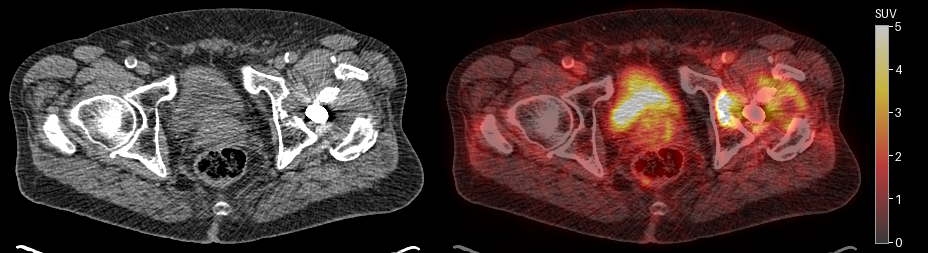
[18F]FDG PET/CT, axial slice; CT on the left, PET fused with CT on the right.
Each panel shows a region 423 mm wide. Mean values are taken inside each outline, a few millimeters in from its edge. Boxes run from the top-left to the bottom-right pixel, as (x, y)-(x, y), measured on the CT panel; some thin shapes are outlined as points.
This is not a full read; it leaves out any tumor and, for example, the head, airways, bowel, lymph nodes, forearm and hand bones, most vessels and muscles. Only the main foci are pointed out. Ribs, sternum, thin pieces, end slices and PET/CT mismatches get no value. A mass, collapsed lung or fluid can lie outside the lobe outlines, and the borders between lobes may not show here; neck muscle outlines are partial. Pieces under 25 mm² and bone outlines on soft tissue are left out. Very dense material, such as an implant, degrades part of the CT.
Pelvic level.
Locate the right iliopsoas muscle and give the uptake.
At (90, 57)-(131, 87); mean SUV 0.8.
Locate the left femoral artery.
At (284, 51)-(297, 63).
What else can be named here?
Left femoral vein: (274, 56)-(285, 69)
Left pelvic bone: outline (243, 67) (283, 79) (288, 90) (282, 102) (286, 115) (300, 120) (316, 134) (313, 143) (280, 169) (277, 167) (280, 140) (271, 100) (263, 93) (244, 89) (240, 72); mean SUV 1.0 outside the focus
Right acetabulum, superior pubic ramus and ischium: (110, 76)-(177, 176); mean SUV 0.8
Coccyx or lowest sacrum: (215, 201)-(228, 213)
Right femoral vein: (137, 62)-(150, 75)
Left femur: (331, 116)-(376, 160) and (305, 86)-(338, 126); mean SUV 1.1
Right femoral artery: (124, 56)-(136, 67)
Bladder: (176, 66)-(246, 136); peak above the display maximum of SUV 5
Right gluteus maximus: (38, 153)-(194, 220); mean SUV 0.7
Right gluteus medius: (35, 105)-(45, 126)
Left iliopsoas muscle: (295, 50)-(330, 79); mean SUV 1.0
Right femur: (67, 94)-(135, 150) and (43, 114)-(73, 153); mean SUV 0.6
Left gluteus maximus: (251, 150)-(391, 220); mean SUV 0.7
Increased uptake in or close to the bladder lies at (176, 86)-(229, 125); peak above the display maximum of SUV 5.
Focal uptake at the edge of the left pelvic bone, at (280, 94)-(297, 123): peak above the display maximum of SUV 5.